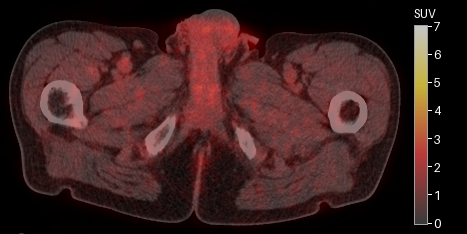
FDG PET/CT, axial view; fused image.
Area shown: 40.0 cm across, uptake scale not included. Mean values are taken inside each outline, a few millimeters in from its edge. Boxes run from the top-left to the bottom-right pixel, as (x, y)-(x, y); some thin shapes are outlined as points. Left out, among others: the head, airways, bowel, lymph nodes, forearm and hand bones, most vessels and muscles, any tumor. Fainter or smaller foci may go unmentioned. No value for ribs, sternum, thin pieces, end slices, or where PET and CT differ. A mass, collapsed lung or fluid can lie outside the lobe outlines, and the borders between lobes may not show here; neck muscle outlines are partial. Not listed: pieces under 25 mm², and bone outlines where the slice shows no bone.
Pelvis.
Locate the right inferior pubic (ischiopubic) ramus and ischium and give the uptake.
At (145, 115)-(175, 154); SUVmean 0.8.
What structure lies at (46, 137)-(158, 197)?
Right gluteus maximus, SUVmean 0.6.
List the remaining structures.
Left gluteus maximus: (240, 144)-(355, 208); SUVmean 0.7
Right femur: (40, 80)-(86, 128); SUVmean 0.7
Left femur: (328, 90)-(367, 132); SUVmean 0.8
Left inferior pubic (ischiopubic) ramus and ischium: (236, 126)-(255, 157); SUVmean 0.8